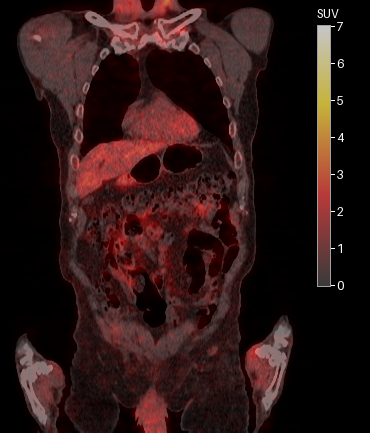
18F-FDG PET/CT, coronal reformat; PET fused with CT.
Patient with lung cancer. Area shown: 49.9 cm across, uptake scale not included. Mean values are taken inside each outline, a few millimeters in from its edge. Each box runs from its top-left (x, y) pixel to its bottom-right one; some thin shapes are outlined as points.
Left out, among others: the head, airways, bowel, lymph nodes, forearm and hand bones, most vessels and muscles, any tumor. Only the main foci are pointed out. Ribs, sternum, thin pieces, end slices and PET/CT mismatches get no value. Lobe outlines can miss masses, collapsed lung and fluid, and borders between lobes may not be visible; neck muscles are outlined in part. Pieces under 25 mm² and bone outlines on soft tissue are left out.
The plane lies in the front part of the trunk.
Gallbladder at (83, 195) to (93, 203). Liver (76, 141) to (167, 196): mean SUV 2.1. The lower lobe of the right lung is at (82, 139) to (96, 155). The middle lobe of the right lung is at (83, 101) to (130, 141), mean SUV 0.3. Upper lobe of the left lung, (146, 51) to (231, 147), mean SUV 0.3. Upper lobe of the right lung, (85, 54) to (139, 102), mean SUV 0.3. The stomach with its contents is at (116, 144) to (203, 185), mean SUV 0.5. Left lobe of the thyroid: (148, 2) to (158, 16). The right lobe of the thyroid is at (135, 0) to (147, 18). The heart muscle is at (171, 111) to (199, 138), mean SUV 2.2. Right atrium at (122, 103) to (134, 126). Left ventricle (180, 118) to (195, 134): mean SUV 1.9. The right ventricle is at (133, 94) to (181, 140), mean SUV 1.4. Left clavicle, (157, 7) to (199, 38), mean SUV 1.1. Right clavicle outline (88, 11) (99, 15) (108, 24) (130, 24) (135, 22) (137, 24) (135, 40) (123, 38) (113, 33) (110, 27) (96, 25) (87, 20) (85, 15): mean SUV 1.2. Right humerus at (35, 36) to (39, 40). Sternum: (137, 32) to (165, 48). Right ribs at (110, 34) to (130, 53) and (100, 49) to (107, 57) and (92, 66) to (97, 74) and (82, 82) to (88, 93) and (77, 105) to (82, 115) and (75, 129) to (81, 141) and (70, 156) to (79, 166). Left ribs at (171, 28) to (187, 50) and (190, 43) to (199, 53) and (204, 58) to (210, 66) and (216, 77) to (221, 85) and (222, 97) to (229, 108) and (229, 124) to (235, 134) and (235, 150) to (241, 166).
A focus of increased uptake lies in the lower neck, left of the midline, at (163, 0) to (168, 5); SUV up to 3.6 here.